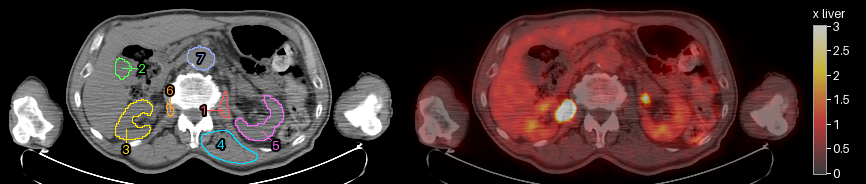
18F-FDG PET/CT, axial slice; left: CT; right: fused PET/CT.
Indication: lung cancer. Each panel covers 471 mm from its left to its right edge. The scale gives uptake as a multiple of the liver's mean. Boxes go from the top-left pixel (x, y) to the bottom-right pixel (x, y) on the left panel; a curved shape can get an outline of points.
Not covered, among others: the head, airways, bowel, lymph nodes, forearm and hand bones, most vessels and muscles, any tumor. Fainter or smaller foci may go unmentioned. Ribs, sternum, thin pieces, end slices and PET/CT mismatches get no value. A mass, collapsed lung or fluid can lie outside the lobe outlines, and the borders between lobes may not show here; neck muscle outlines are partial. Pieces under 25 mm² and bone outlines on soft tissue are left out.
Abdominal level.
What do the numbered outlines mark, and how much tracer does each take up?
1: left psoas
2: gallbladder, mean uptake 0.5 times the liver's
3: right kidney, mean uptake 1.4 times the liver's
4: left deep back muscles, mean uptake 0.3 times the liver's
5: left kidney, mean uptake 1.2 times the liver's
6: right psoas
7: aorta, mean uptake 0.8 times the liver's
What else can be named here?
Liver: outline (179, 16) (214, 21) (219, 25) (185, 35) (161, 48) (132, 43) (121, 49) (114, 62) (114, 74) (120, 80) (127, 77) (124, 85) (129, 97) (126, 107) (115, 122) (113, 134) (107, 136) (101, 133) (89, 122) (84, 111) (83, 88) (95, 67) (107, 35) (115, 27) (141, 29); here 1.0 times the whole liver's mean
Stomach: (229, 25) to (286, 61); mean uptake 0.3 times the liver's
Right deep back muscles: (133, 131) to (187, 161); mean uptake 0.4 times the liver's
Left humerus: (345, 94) to (381, 126)
Right humerus: (14, 97) to (51, 139); mean uptake 0.2 times the liver's
Vertebrae (parts of two levels): (173, 75) to (215, 110) and (204, 113) to (212, 129) and (178, 115) to (185, 129) and (182, 120) to (206, 147); mean uptake 0.6 times the liver's
Right ribs: (81, 64) to (89, 76) and (75, 92) to (79, 106) and (91, 128) to (101, 138) and (127, 141) to (140, 145)
Left ribs: (313, 78) to (321, 88) and (316, 104) to (321, 116) and (293, 136) to (304, 144) and (261, 149) to (271, 151)
Increased uptake in or close to the right kidney lies at (149, 99) to (169, 121); peak over 3 x liver, where the scale ends.
There is also increased uptake at (236, 94) to (242, 102) (peak over 3 x liver, where the scale ends).